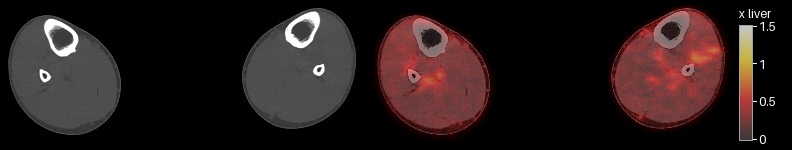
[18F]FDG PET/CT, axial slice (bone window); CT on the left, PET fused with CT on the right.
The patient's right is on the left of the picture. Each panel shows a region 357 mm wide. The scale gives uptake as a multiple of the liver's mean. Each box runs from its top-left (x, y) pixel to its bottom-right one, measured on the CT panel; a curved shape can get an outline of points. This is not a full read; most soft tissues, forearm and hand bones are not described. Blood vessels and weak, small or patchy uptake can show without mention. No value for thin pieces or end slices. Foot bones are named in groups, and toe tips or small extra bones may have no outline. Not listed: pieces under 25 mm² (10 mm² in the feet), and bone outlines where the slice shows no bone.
Lower legs.
[{"structure": "left fibula", "location": "(313, 64) to (325, 75)"}, {"structure": "right fibula", "location": "(39, 68) to (50, 83)"}, {"structure": "left tibia", "location": "(285, 10) to (321, 48)", "uptake": "mean uptake 0.1 times the liver's"}, {"structure": "right tibia", "location": "(44, 18) to (78, 57)", "uptake": "mean uptake 0.1 times the liver's"}]